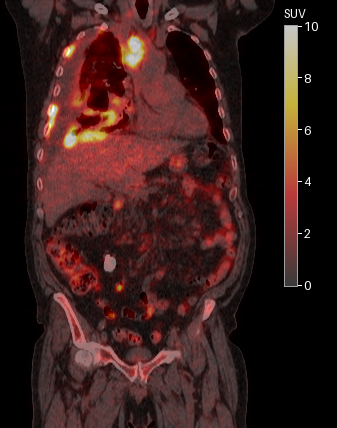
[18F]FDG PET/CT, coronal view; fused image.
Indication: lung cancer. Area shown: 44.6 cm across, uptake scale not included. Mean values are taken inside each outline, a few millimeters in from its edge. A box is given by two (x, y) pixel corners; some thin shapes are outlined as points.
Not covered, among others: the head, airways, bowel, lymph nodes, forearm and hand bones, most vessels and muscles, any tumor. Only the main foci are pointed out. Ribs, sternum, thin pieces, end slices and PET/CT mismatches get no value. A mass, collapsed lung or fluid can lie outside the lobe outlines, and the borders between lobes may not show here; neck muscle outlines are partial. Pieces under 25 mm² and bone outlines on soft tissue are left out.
The plane lies in the middle of the trunk.
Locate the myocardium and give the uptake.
At (164, 101)-(208, 138); SUVmean about 1.4.
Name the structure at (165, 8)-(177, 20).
Left clavicle, SUVmean about 0.9.
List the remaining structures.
Right iliac artery: (98, 319)-(105, 329)
Right ilium, acetabulum and pubic bone: outline (54, 293) (62, 293) (66, 298) (85, 342) (108, 345) (117, 359) (128, 366) (136, 366) (136, 376) (133, 380) (129, 380) (111, 361) (104, 365) (96, 365) (87, 350) (73, 343) (68, 317) (64, 308) (54, 299); SUVmean about 2.1
Left external iliac or femoral vein: (167, 334)-(173, 346)
Left ventricle: (178, 109)-(203, 134) and (165, 107)-(171, 114); SUVmean about 1.4
Right iliac or femoral vein: (101, 330)-(106, 341)
Right ribs: (93, 23)-(106, 29) and (76, 32)-(84, 38) and (63, 47)-(67, 57) and (56, 66)-(61, 76) and (54, 86)-(58, 95) and (47, 105)-(53, 114) and (43, 124)-(50, 136) and (38, 148)-(41, 159) and (37, 176)-(41, 189)
Right iliopsoas: (74, 312)-(98, 341) and (71, 368)-(84, 380); SUVmean about 0.9
Left pubic bone: outline (162, 349) (178, 351) (180, 356) (179, 358) (175, 356) (171, 361) (159, 363) (147, 375) (146, 382) (142, 382) (139, 376) (140, 362) (148, 362) (154, 359); SUVmean about 2.4
Left thyroid lobe: (142, 4)-(152, 27); SUVmean about 1.1
Right thyroid lobe: (129, 2)-(141, 23)
Right atrium: (134, 103)-(159, 136); SUVmean about 1.8
Gallbladder: (94, 190)-(108, 198)
Right gluteus medius: (50, 317)-(58, 335)
Stomach: (168, 148)-(187, 172); SUVmean about 2.6; within 1 cm of its outline or inside it: peak SUV 4.8 in this picture
Liver: (42, 133)-(186, 226); SUVmean about 2.2
Portal and splenic vein: (101, 180)-(159, 198); SUVmean about 1.6
Urinary bladder: (125, 347)-(150, 361); peak SUV 2.1 in this picture
Main pulmonary artery: (162, 75)-(183, 102); SUVmean about 1.4
Pancreas: (124, 195)-(143, 222) and (152, 175)-(174, 183); SUVmean about 1.0
Aorta: (141, 53)-(167, 112); SUVmean about 1.6
Right ventricle: (157, 115)-(171, 138); SUVmean about 1.6
Right femur: (74, 349)-(91, 367); SUVmean about 1.1
Left upper lobe: outline (170, 32) (184, 34) (193, 41) (203, 54) (207, 62) (208, 74) (213, 81) (216, 110) (221, 122) (221, 132) (225, 142) (220, 142) (212, 134) (211, 124) (203, 107) (197, 102) (196, 98) (192, 97) (188, 88) (181, 82) (179, 66) (176, 63) (174, 54) (167, 46) (167, 36); SUVmean about 0.6
Left ilium: (203, 298)-(214, 318); SUVmean about 2.8
Right clavicle: (95, 4)-(106, 14)
Left ribs: (167, 26)-(180, 31) and (191, 36)-(197, 42) and (204, 51)-(210, 59) and (209, 68)-(215, 78) and (216, 88)-(220, 98) and (218, 107)-(222, 117) and (223, 128)-(229, 140) and (231, 154)-(235, 168) and (230, 186)-(236, 196)
Right gluteus minimus: (56, 304)-(67, 343); SUVmean about 0.8
Left iliac or femoral artery: (170, 327)-(175, 337)
Left iliopsoas: (176, 308)-(204, 374); SUVmean about 0.9
Increased uptake in the chest, right of the midline, next to the liver covers (62, 84)-(131, 149) (peak over SUV 10, where the scale ends). An area of increased uptake lies in the chest, near the midline, next to the aorta, covering (118, 32)-(149, 70); peak over SUV 10, where the scale ends. An area of increased uptake lies in the chest, right of the midline, covering (46, 101)-(59, 136); peak over SUV 10, where the scale ends. There is a focus of increased uptake in the chest, right of the midline (peak SUV 9.6 in this picture), at (63, 39)-(80, 59). A focus of increased uptake lies in the chest, right of the midline, next to a right rib, at (96, 28)-(104, 37); peak SUV 5.4 in this picture. Focal uptake in the chest, left of the midline, at (150, 30)-(153, 37): peak SUV 3.5 in this picture.
Further areas of uptake in the abdomen or pelvis: (116, 285)-(121, 290), (73, 274)-(78, 281), (115, 201)-(119, 207), (109, 313)-(113, 316), (59, 257)-(62, 262) and (60, 250)-(64, 254); highest among them: peak SUV 8.5 in this picture.